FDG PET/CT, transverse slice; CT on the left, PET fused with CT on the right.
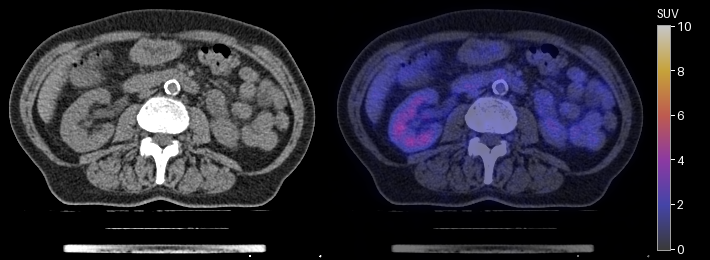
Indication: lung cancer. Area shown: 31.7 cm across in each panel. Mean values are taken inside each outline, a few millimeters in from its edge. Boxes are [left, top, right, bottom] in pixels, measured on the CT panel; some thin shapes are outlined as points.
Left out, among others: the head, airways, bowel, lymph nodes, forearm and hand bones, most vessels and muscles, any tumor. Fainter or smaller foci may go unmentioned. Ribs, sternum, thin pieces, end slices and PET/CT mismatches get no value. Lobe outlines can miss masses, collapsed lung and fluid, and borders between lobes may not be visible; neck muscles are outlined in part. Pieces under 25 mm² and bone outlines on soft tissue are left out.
Abdomen.
[{"structure": "gallbladder", "location": "[88, 68, 96, 77]"}, {"structure": "left kidney", "location": "[212, 119, 238, 146]"}, {"structure": "right kidney", "location": "[60, 88, 113, 151]", "uptake": "SUVmean 2.9"}, {"structure": "liver", "location": "[37, 55, 74, 121]", "uptake": "SUVmean 1.7"}, {"structure": "stomach", "location": "[132, 39, 181, 63]", "uptake": "SUVmean 1.3"}, {"structure": "aorta", "location": "[165, 81, 179, 94]"}, {"structure": "inferior vena cava", "location": "[140, 90, 151, 95]"}, {"structure": "left deep back muscles", "location": "[168, 155, 230, 192]", "uptake": "SUVmean 0.5"}, {"structure": "right deep back muscles", "location": "[89, 153, 153, 191]", "uptake": "SUVmean 0.6"}, {"structure": "left psoas", "location": "[191, 108, 208, 141]", "uptake": "SUVmean 0.7"}, {"structure": "right psoas", "location": "[115, 107, 136, 140]", "uptake": "SUVmean 0.8"}, {"structure": "vertebrae (parts of two levels)", "location": "[137, 98, 188, 132] and [140, 138, 150, 155] and [146, 144, 178, 183]", "uptake": "SUVmean 1.1"}]